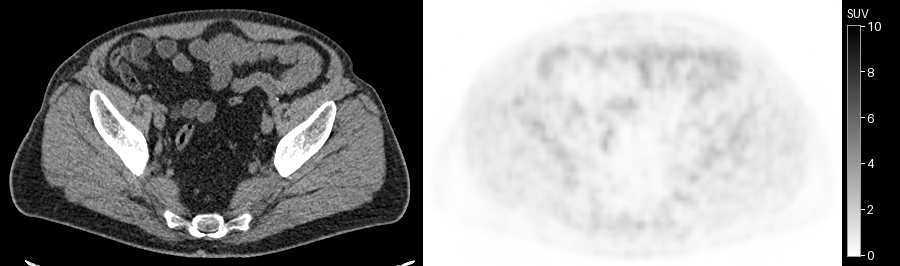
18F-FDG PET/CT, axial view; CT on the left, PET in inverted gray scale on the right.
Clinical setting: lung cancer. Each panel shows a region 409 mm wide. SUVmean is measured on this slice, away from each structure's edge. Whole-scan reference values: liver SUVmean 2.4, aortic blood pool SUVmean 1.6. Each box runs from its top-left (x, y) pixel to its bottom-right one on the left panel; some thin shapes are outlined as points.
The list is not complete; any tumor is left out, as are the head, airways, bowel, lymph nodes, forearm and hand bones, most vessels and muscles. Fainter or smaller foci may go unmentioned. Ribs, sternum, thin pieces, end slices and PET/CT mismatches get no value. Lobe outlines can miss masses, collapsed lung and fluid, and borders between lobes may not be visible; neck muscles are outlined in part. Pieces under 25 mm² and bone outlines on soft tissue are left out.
Pelvic level.
[{"structure": "left external iliac artery", "location": "(268, 97) to (278, 107)"}, {"structure": "right external iliac artery", "location": "(152, 101) to (160, 111)"}, {"structure": "left external iliac vein", "location": "(261, 115) to (272, 133)"}, {"structure": "right external iliac vein", "location": "(153, 112) to (164, 128)"}, {"structure": "left gluteus maximus", "location": "(250, 188) to (366, 237)", "uptake": "SUVmean 0.7"}, {"structure": "right gluteus maximus", "location": "outline (53, 175) (87, 178) (114, 189) (151, 209) (163, 221) (164, 230) (160, 234) (150, 233) (132, 222) (71, 199) (53, 182)", "uptake": "SUVmean 0.8"}, {"structure": "left gluteus medius", "location": "(292, 112) to (381, 191)", "uptake": "SUVmean 0.9"}, {"structure": "right gluteus medius", "location": "(44, 100) to (124, 185)", "uptake": "SUVmean 0.9"}, {"structure": "left gluteus minimus", "location": "outline (347, 104) (352, 104) (358, 111) (348, 139) (320, 162) (307, 167) (310, 157) (335, 133) (339, 112)", "uptake": "SUVmean 1.1"}, {"structure": "right gluteus minimus", "location": "outline (73, 91) (83, 95) (90, 122) (117, 154) (118, 165) (98, 153) (82, 136) (71, 111) (70, 95)", "uptake": "SUVmean 1.1"}, {"structure": "left iliopsoas", "location": "outline (332, 78) (343, 83) (343, 91) (338, 96) (319, 103) (289, 130) (279, 130) (272, 116) (273, 106) (291, 103)", "uptake": "SUVmean 0.9"}, {"structure": "right iliopsoas", "location": "outline (88, 72) (95, 72) (135, 98) (149, 101) (152, 110) (146, 125) (136, 128) (114, 103) (85, 80)", "uptake": "SUVmean 1.1"}, {"structure": "left ilium", "location": "(275, 101) to (335, 176)", "uptake": "SUVmean 1.6"}, {"structure": "right ilium", "location": "(90, 91) to (147, 174)", "uptake": "SUVmean 1.6"}, {"structure": "sacrum", "location": "(164, 211) to (251, 237)", "uptake": "SUVmean 1.4"}]